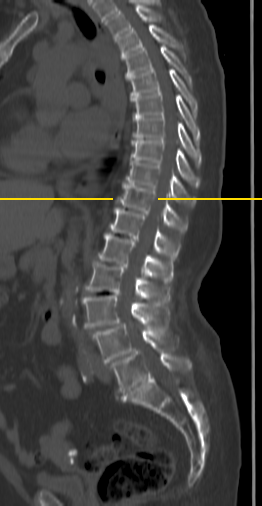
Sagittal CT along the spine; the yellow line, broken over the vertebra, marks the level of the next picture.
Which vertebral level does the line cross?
The line runs through the body of T11.
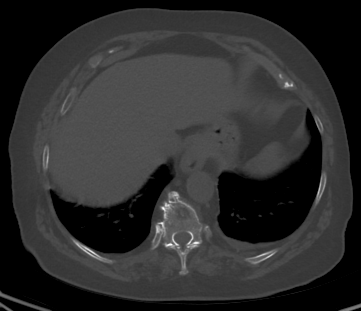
Transverse CT slice, bone window.
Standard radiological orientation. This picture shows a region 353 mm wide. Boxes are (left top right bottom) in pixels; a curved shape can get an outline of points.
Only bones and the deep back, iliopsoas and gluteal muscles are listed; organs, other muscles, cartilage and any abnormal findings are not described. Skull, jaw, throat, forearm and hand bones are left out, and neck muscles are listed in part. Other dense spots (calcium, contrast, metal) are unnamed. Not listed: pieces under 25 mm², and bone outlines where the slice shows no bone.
The part of T10 is at (170 245 197 274). The T11 vertebra is at (161 192 201 246). Left 8th rib at (315 117 323 133). The left 9th rib is at (315 173 325 205). Left 10th rib: (245 251 274 263). Left 11th rib: (203 226 209 237). Right 8th rib: (61 93 72 114). Right 9th rib at (42 146 47 172). Right 10th rib: (73 241 114 263). Right 11th rib at (151 225 162 248). Left deep back muscles: (189 250 235 274). The right deep back muscles are at (123 252 178 278).